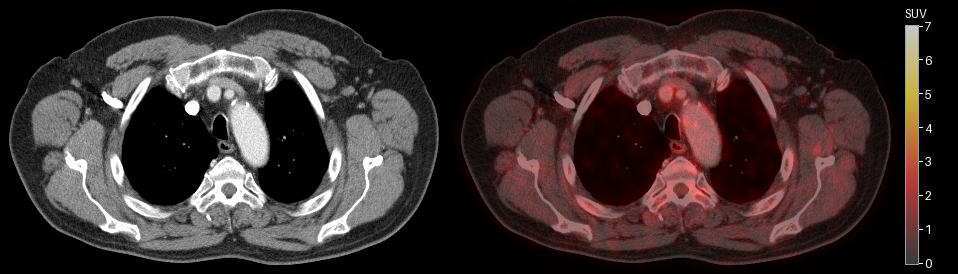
18F-FDG PET/CT, axial view; CT on the left, PET fused with CT on the right.
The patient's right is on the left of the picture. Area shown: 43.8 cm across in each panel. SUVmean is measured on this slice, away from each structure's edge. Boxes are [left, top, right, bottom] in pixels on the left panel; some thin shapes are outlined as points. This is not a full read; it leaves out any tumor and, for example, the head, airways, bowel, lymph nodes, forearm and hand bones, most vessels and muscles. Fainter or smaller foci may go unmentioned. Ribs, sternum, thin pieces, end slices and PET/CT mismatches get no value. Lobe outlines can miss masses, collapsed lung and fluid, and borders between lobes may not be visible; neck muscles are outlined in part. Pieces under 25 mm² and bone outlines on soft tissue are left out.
The slice passes through the chest.
On this slice:
Left upper lobe: [259, 82, 328, 201]; SUVmean about 0.5
Right upper lobe: [122, 90, 217, 204]; SUVmean about 0.5
Aorta: [230, 103, 267, 164]; SUVmean about 1.4
Left deep back muscles: [235, 205, 267, 229]; SUVmean about 0.8
Right deep back muscles: [192, 204, 224, 232]; SUVmean about 1.1
Left scapula: outline 376,156 381,156 381,163 369,171 368,188 346,218 348,229 319,239 322,226 341,217 361,197 366,186 363,160; SUVmean about 0.9
Right scapula: outline 68,155 86,162 85,187 90,196 116,220 135,225 138,238 128,231 110,232 101,227 105,216 87,195 81,173 67,164; SUVmean about 1.1
Sternum: [186, 49, 254, 79]
Vertebrae (parts of two levels): [210, 157, 244, 176] and [196, 179, 260, 210]; SUVmean about 1.9
Right ribs: outline 147,79 149,81 143,95 122,122 122,117 131,97 139,85 and [111, 157, 123, 184] and [191, 175, 211, 204] and outline 125,197 140,200 150,207 157,208 161,213 169,213 169,215 160,218 144,215 133,209 125,201
Left ribs: outline 295,71 311,85 320,103 323,116 316,112 312,100 308,98 and [329, 150, 340, 181] and [246, 174, 264, 201] and outline 327,191 331,193 318,209 303,215 292,215 300,211 305,202